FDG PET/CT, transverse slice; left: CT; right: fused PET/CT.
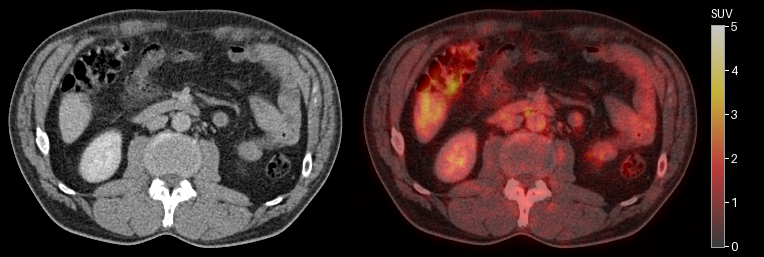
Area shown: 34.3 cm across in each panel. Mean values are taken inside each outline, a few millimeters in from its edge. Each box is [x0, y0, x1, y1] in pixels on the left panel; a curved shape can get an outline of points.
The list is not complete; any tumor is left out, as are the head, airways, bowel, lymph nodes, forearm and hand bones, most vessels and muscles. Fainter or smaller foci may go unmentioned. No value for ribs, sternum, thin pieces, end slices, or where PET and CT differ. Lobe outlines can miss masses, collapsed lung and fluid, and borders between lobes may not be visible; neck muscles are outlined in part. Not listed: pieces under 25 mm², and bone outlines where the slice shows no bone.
Abdomen.
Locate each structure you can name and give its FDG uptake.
Right kidney, [79, 131, 121, 181], SUVmean 1.8, below the liver. Liver [59, 95, 90, 142]: SUVmean 2.3. Aorta, [172, 112, 191, 130], SUVmean 1.8, below the liver. Inferior vena cava: [147, 115, 167, 130]. The left deep back muscles are at [176, 195, 246, 234], SUVmean 0.7. Right deep back muscles [95, 192, 161, 233]: SUVmean 0.7. The left psoas is at [199, 142, 218, 184], SUVmean 0.7. The right psoas is at [125, 137, 144, 181], SUVmean 0.9. The vertebrae (parts of two levels) are at [148, 178, 161, 194] and [181, 180, 195, 196] and [153, 186, 186, 225], SUVmean 1.5. The right ribs are at [36, 126, 49, 153] and [59, 183, 74, 193]. Left ribs: [302, 154, 311, 174] and [267, 197, 281, 204].